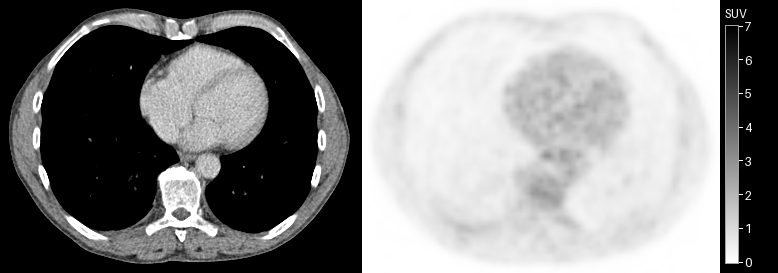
[18F]FDG PET/CT, axial view; left: CT; right: PET, darker meaning more uptake.
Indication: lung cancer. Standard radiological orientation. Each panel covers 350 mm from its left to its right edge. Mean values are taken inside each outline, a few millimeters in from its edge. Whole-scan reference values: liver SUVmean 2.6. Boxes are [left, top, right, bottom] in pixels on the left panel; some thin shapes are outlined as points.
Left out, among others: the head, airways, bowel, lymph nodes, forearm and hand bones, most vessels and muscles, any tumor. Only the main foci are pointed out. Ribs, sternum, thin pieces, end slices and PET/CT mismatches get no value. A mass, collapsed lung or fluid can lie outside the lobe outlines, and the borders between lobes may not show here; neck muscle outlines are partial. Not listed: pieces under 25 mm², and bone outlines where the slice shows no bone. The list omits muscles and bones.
Thoracic level.
| Structure | Location | Uptake |
|---|---|---|
| lower lobe of the left lung | [206, 100, 317, 232] | mean SUV 0.6, well below the liver |
| lower lobe of the right lung | [41, 92, 177, 230] | mean SUV 0.5, well below the liver |
| middle lobe of the right lung | [44, 26, 190, 115] | mean SUV 0.3, well below the liver |
| upper lobe of the left lung | outline 231,28 260,29 282,43 299,63 314,99 301,99 268,118 271,91 263,72 230,48 197,39 200,35 | mean SUV 0.3, well below the liver |
| heart muscle | outline 243,65 262,72 268,83 270,102 267,115 253,135 240,144 229,145 224,140 234,136 257,107 255,80 248,75 240,76 216,95 201,99 196,110 194,100 201,88 215,77 | mean SUV 1.4, below the liver |
| left atrium | [180, 116, 223, 148] | mean SUV 1.6, below the liver |
| right atrium | [138, 72, 191, 141] | mean SUV 1.7, below the liver |
| left ventricle | [197, 76, 257, 139] | mean SUV 1.9, below the liver |
| right ventricle | [169, 45, 243, 101] | mean SUV 1.6, below the liver |
| aorta | [195, 154, 220, 178] | mean SUV 1.9, below the liver |